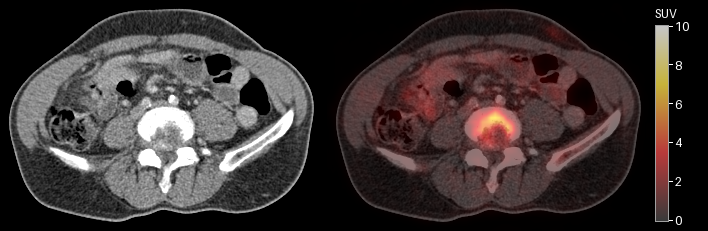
18F-FDG PET/CT, axial view; left: CT; right: fused PET/CT.
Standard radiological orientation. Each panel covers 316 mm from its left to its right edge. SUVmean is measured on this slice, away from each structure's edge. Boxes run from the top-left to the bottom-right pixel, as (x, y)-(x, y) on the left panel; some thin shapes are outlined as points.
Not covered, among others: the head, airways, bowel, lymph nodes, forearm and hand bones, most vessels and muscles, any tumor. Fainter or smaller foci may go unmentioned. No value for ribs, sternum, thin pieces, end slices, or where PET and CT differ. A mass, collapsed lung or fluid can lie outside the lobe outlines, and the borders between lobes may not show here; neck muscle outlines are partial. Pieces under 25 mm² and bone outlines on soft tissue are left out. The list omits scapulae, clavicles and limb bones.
Lower abdomen, at the iliac crests.
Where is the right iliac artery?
At (139, 97)-(151, 108).
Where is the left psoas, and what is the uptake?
At (195, 100)-(234, 139); SUVmean 0.6.
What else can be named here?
Left deep back muscles: (173, 165)-(220, 204); SUVmean 0.5
Left iliac vein: (155, 100)-(166, 105)
Vertebrae (parts of two levels): (137, 108)-(193, 138) and (177, 148)-(198, 161) and (137, 150)-(153, 162) and (202, 150)-(210, 155) and (143, 154)-(159, 166) and outline (179, 157) (191, 160) (191, 162) (170, 171) (168, 174) (170, 187) (167, 192) (163, 192) (159, 186) (163, 179) (163, 174) (168, 168) (173, 166)
Right hip bone: outline (48, 147) (84, 159) (92, 167) (89, 170) (73, 167) (54, 155)
Right deep back muscles: (105, 160)-(158, 204); SUVmean 0.5
Right iliac vein: (130, 106)-(143, 119)
Left iliac artery: (168, 95)-(178, 105)
Right psoas: (104, 114)-(134, 147); SUVmean 0.6
Left hip bone: outline (289, 110) (293, 110) (293, 121) (281, 136) (243, 159) (230, 172) (220, 170) (226, 154) (267, 133); SUVmean 1.1
Focal uptake at the edge of the spine, at (150, 111)-(185, 133): peak SUV 6.9 in this picture.